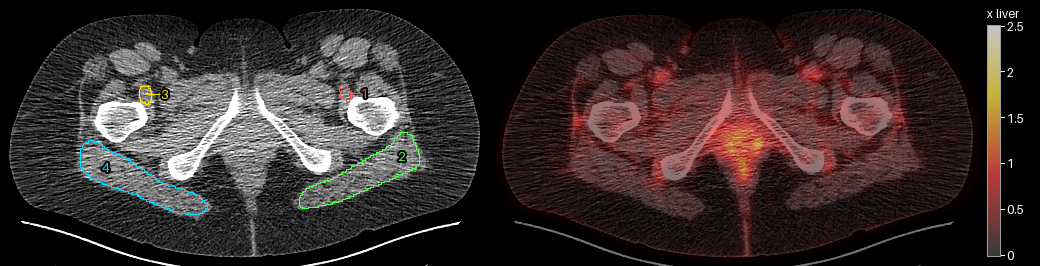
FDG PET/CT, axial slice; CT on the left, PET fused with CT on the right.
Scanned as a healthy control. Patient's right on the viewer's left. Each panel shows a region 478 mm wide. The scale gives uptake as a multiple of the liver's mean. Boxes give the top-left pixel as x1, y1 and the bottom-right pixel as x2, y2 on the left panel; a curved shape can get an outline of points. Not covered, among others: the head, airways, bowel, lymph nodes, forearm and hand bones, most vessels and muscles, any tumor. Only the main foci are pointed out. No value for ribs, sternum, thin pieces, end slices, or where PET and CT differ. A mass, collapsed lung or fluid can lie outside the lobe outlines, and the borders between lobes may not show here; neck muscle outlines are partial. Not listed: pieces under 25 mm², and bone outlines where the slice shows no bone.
The slice passes through the pelvis.
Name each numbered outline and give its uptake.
1: left iliopsoas muscle
2: left gluteus maximus, about 0.2 x liver
3: right iliopsoas muscle
4: right gluteus maximus, about 0.2 x liver
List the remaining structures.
Left ischium and pubis: outline 256,89 264,107 281,118 305,145 329,151 327,170 309,170 303,164 282,135 254,107 251,102; about 0.4 x liver
Right ischiopubic ramus and ischium: outline 236,89 239,108 235,116 208,146 192,176 173,178 169,173 169,158 192,151 199,145 217,118 228,110; about 0.4 x liver
Left femur: x1=347 y1=97 x2=398 y2=135; about 0.4 x liver
Right femur: x1=94 y1=101 x2=147 y2=142; about 0.4 x liver